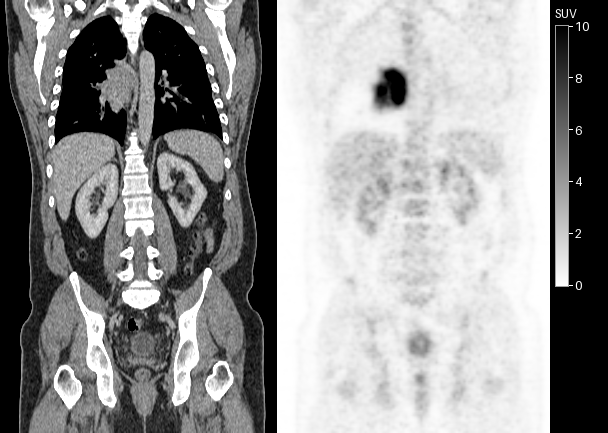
[18F]FDG PET/CT, coronal slice; left: CT; right: PET, darker meaning more uptake.
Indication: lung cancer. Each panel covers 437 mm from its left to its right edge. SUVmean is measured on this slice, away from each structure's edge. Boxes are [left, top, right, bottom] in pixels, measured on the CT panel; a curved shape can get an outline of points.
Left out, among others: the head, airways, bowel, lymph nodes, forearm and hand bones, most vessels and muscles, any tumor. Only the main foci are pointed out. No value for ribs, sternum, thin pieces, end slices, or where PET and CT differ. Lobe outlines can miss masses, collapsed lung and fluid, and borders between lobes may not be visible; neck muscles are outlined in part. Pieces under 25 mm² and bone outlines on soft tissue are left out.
The plane lies in the back part of the trunk.
Structures:
Right adrenal gland: [112, 156, 117, 162]
Left kidney: [157, 154, 206, 226]; SUVmean about 2.5, above the liver
Right kidney: [75, 165, 118, 237]; SUVmean about 2.6, above the liver
Liver: [52, 133, 114, 220]; SUVmean about 2.1
Left lower lobe: [152, 66, 221, 138] and [155, 84, 163, 95]; SUVmean about 0.8, well below the liver
Right lower lobe: [54, 77, 125, 143]; SUVmean about 0.4, well below the liver
Left upper lobe: [143, 13, 206, 74]; SUVmean about 0.8, well below the liver
Right upper lobe: [63, 15, 125, 81]; SUVmean about 0.9, below the liver
Spleen: [164, 129, 223, 183]; SUVmean about 1.8, similar to the liver
Aorta: [138, 51, 154, 149]; SUVmean about 1.5, below the liver
Left gluteus medius: [204, 276, 241, 359]; SUVmean about 0.7
Right gluteus medius: [43, 279, 74, 372]; SUVmean about 0.8
Left gluteus minimus: [199, 309, 214, 355]; SUVmean about 0.9
Right gluteus minimus: [67, 315, 86, 363]; SUVmean about 1.0
Left psoas: [152, 197, 175, 273]; SUVmean about 0.9
Left iliopsoas: [177, 279, 200, 310]; SUVmean about 0.7
Right psoas: [105, 199, 123, 271]; SUVmean about 0.9
Right iliopsoas: [79, 279, 104, 312]; SUVmean about 0.7
Left ilium, acetabulum and ischium: outline 205,268 210,268 210,276 201,303 196,311 195,319 198,361 189,371 189,391 184,402 173,404 171,400 174,391 173,367 180,342 179,319 180,315 199,299; SUVmean about 1.6
Right hip bone: outline 71,272 75,272 78,279 79,293 84,305 100,315 103,321 101,340 111,366 111,387 115,397 113,406 103,404 99,398 97,375 86,363 87,326 70,282 69,276; SUVmean about 1.7
Sacrum: [122, 289, 159, 308]; SUVmean about 1.9
Right clavicle: [75, 0, 84, 10]
Left femur: [205, 362, 232, 400]; SUVmean about 1.2
Right femur: [54, 366, 81, 410]; SUVmean about 1.4
Left humerus: [204, 0, 231, 10]; SUVmean about 0.8
Right humerus: [24, 0, 53, 20]; SUVmean about 1.1
Left scapula: outline 205,6 216,11 223,11 224,33 234,54 231,89 228,98 226,94 230,81 229,69 221,48 218,32 209,20 205,12 and [188, 0, 194, 8]; SUVmean about 1.1
Right scapula: outline 52,15 53,23 50,26 50,29 44,39 45,46 42,65 40,67 39,73 39,89 45,101 43,102 40,96 37,77 34,72 34,60 38,46 37,21 47,21 and [64, 4, 70, 16]; SUVmean about 1.1
Vertebrae (parts of 12 levels): [115, 0, 123, 1] and [142, 0, 148, 1] and [107, 0, 155, 16] and [122, 19, 140, 33] and [126, 34, 137, 48] and [130, 47, 135, 51] and [126, 137, 140, 153] and [124, 156, 146, 171] and [122, 174, 150, 194] and [124, 197, 153, 216] and [126, 219, 153, 235] and [147, 246, 157, 258] and [122, 247, 132, 258] and [148, 264, 161, 278] and [119, 266, 132, 280] and [130, 279, 150, 286]; SUVmean about 2.6
Right ribs: [94, 4, 106, 14] and [116, 17, 120, 23] and [70, 30, 78, 38] and [58, 51, 65, 57] and [55, 67, 61, 76] and [53, 84, 59, 93] and [51, 101, 57, 110] and [48, 116, 54, 126] and [48, 137, 53, 147] and [46, 165, 50, 177] and [48, 197, 52, 205]
Left ribs: [156, 2, 167, 10] and [141, 17, 145, 23] and [185, 26, 194, 35] and [199, 47, 206, 53] and [206, 64, 212, 74] and [211, 82, 217, 93] and [214, 99, 222, 108] and [219, 114, 226, 125] and [223, 133, 228, 143] and [225, 159, 229, 168] and [225, 189, 229, 198]
Increased uptake in or close to the left kidney lies at [165, 165, 170, 173] and [192, 189, 195, 190]; highest among them: peak SUV 5.7 in this picture. On PET there is increased uptake at [100, 180, 111, 192], in or next to the right kidney (peak SUV 5.0 in this picture).
Increased uptake in the chest, right of the midline covers [94, 66, 132, 110] (peak over SUV 10, where the scale ends).
Further areas of uptake in the abdomen or pelvis: [133, 337, 151, 353] and [140, 377, 144, 381]; highest among them: peak SUV 5.0 in this picture.